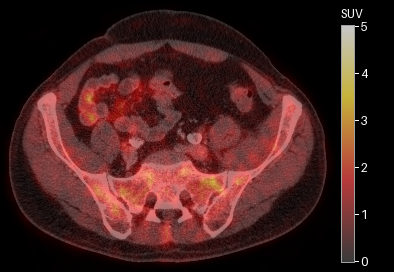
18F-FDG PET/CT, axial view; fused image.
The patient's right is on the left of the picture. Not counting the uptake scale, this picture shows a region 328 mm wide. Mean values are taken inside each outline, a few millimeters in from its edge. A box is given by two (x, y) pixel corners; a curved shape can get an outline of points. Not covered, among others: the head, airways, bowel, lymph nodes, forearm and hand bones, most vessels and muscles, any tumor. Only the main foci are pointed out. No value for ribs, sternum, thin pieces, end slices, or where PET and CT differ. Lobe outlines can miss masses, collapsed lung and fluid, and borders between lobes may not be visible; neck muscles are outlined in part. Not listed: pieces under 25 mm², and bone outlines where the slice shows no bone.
Pelvis.
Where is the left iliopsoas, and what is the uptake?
At (207, 108)-(280, 167); SUVmean 1.0.
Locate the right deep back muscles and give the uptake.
At (134, 220)-(165, 242); SUVmean 1.1.
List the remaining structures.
Sacrum: (109, 160)-(226, 221); SUVmean 1.9
Right gluteus medius: outline (29, 133) (36, 134) (51, 158) (90, 194) (97, 206) (94, 215) (58, 198) (38, 181) (24, 152) (24, 137); SUVmean 0.8
Right gluteus maximus: outline (61, 206) (69, 206) (78, 213) (90, 217) (102, 228) (102, 233) (87, 229) (70, 218) (63, 212)
Left gluteus medius: outline (303, 125) (310, 131) (311, 148) (299, 176) (251, 207) (238, 209) (244, 191) (289, 152); SUVmean 0.9
Left iliac artery: (187, 133)-(200, 142)
Left ilium: outline (284, 96) (294, 97) (300, 103) (300, 115) (290, 141) (243, 186) (231, 221) (211, 236) (203, 225) (207, 208) (226, 187) (229, 171) (256, 168) (269, 155) (280, 128); SUVmean 1.5
Right iliac artery: (129, 137)-(142, 145)
Left gluteus maximus: (232, 202)-(271, 229); SUVmean 0.6
Left deep back muscles: (175, 220)-(203, 242); SUVmean 1.0
Right ilium: outline (47, 93) (56, 97) (54, 110) (66, 153) (87, 173) (105, 174) (111, 195) (130, 213) (130, 233) (125, 238) (117, 238) (109, 232) (89, 188) (50, 147) (46, 125) (38, 108) (38, 100); SUVmean 1.6
Left iliac vein: (178, 145)-(208, 159)
Right gluteus minimus: (37, 117)-(45, 141)
Right iliopsoas: (58, 116)-(119, 170); SUVmean 0.8
Right iliac vein: (121, 146)-(136, 162)